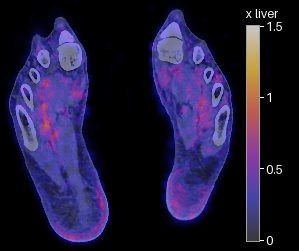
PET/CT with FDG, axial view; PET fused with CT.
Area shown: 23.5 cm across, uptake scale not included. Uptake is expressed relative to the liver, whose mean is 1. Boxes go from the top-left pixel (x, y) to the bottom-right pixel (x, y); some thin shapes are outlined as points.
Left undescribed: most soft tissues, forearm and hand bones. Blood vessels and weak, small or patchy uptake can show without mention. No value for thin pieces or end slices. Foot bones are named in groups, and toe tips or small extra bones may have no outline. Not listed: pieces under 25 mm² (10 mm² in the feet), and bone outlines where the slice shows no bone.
Ankle or foot level.
[{"structure": "left metatarsal bones", "location": "(205, 68) to (228, 145) and (158, 35) to (182, 64) and (194, 46) to (204, 64)", "uptake": "mean uptake 0.1 times the liver's"}, {"structure": "right metatarsal bones", "location": "(16, 83) to (38, 150) and (59, 40) to (81, 70) and (39, 49) to (50, 68) and (29, 68) to (39, 84)", "uptake": "mean uptake 0.1 times the liver's"}, {"structure": "left toe bones", "location": "(163, 20) to (180, 34)"}, {"structure": "right toe bones", "location": "(60, 29) to (70, 41)"}]